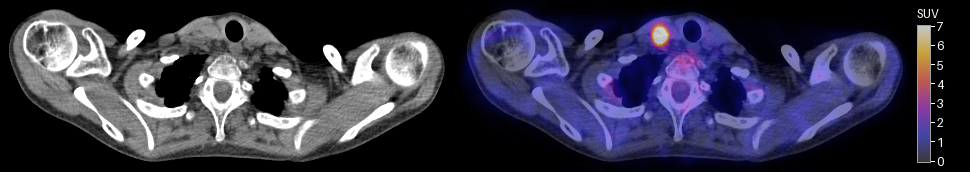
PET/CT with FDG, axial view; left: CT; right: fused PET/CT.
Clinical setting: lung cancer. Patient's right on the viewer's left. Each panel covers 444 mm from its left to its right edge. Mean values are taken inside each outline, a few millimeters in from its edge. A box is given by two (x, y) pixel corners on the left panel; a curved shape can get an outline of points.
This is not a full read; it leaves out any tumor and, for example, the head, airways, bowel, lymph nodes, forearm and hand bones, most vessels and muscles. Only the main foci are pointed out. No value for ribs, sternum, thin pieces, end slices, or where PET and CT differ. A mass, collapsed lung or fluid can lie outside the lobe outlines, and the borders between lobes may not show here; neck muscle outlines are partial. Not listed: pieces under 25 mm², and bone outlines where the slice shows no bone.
Lower neck and top of the chest.
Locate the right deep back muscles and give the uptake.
At (189, 105)-(212, 136); SUVmean 0.9.
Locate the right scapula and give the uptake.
At (66, 29)-(109, 76) and outline (79, 87) (84, 88) (87, 98) (97, 110) (104, 113) (103, 117) (121, 134) (122, 140) (110, 135) (97, 114) (75, 96) (74, 91) and (125, 106)-(152, 149); SUVmean 1.2.
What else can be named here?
Left scapula: (351, 45)-(384, 86) and outline (388, 103) (394, 103) (388, 112) (364, 124) (352, 138) (341, 139) (348, 129) (379, 106) and (295, 126)-(309, 147); SUVmean 1.4
Left thyroid lobe: (240, 21)-(249, 36)
Vertebrae (parts of two levels): outline (207, 79) (214, 79) (212, 96) (217, 102) (229, 99) (232, 82) (239, 82) (240, 90) (248, 96) (248, 101) (241, 102) (226, 114) (220, 141) (215, 138) (218, 130) (215, 117) (198, 96) and (187, 113)-(192, 118); SUVmean 1.6
Right upper lobe: (157, 57)-(202, 105); SUVmean 0.8
Left humerus: (385, 41)-(428, 86); SUVmean 0.5
Left deep back muscles: (226, 109)-(248, 136); SUVmean 1.0
Left ribs: (272, 68)-(289, 76) and (244, 82)-(251, 89) and (289, 89)-(305, 102) and (257, 113)-(299, 127)
Right humerus: (23, 21)-(77, 71); SUVmean 0.8
Right ribs: (161, 56)-(179, 62) and (140, 74)-(152, 87) and (196, 76)-(204, 82) and (138, 100)-(186, 118)
Right thyroid lobe: (217, 19)-(227, 38)
Left clavicle: (323, 44)-(342, 70)
Right clavicle: (126, 29)-(144, 50)
Left upper lobe: (255, 69)-(285, 113)
Focal uptake in the lower neck or upper chest, right of the midline, at (193, 23)-(211, 46): peak above SUV 7, the top of the scale.